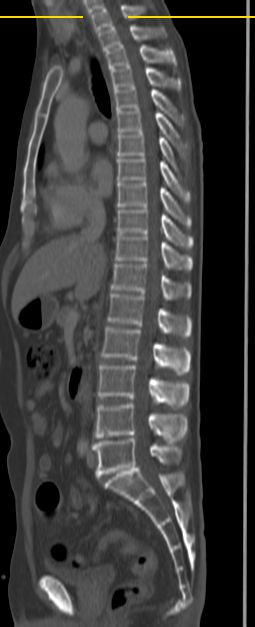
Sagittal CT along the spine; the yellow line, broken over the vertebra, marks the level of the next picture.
The line runs through the body of T1.
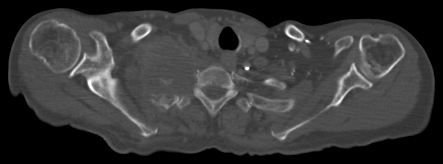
Transverse CT slice, bone window.
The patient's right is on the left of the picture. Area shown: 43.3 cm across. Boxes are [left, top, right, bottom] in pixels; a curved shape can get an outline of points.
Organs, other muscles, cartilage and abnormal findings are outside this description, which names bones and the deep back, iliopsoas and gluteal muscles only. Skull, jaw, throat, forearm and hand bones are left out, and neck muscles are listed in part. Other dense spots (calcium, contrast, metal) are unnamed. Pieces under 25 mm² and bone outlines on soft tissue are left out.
T1: [194, 67, 238, 117]. Part of T2: [237, 98, 250, 111] and [177, 96, 189, 107]. Left clavicle: [284, 24, 307, 42]. Right clavicle at [130, 23, 152, 42]. Left humerus: [356, 33, 405, 80]. Right humerus: [29, 19, 81, 72]. Left scapula at outline 353,62 372,81 368,89 351,89 336,107 324,110 283,139 273,134 322,110 332,98 335,76 346,71 and [334, 36, 352, 56]. Right scapula at outline 92,31 100,32 111,50 114,64 109,73 118,81 121,102 132,115 155,129 149,136 140,133 114,106 93,93 81,74 68,75 83,52 95,50 96,43 90,35. Left paraspinal muscles at [217, 105, 247, 132]. The right paraspinal muscles are at [179, 109, 204, 127]. Right rib at [163, 96, 189, 107]. The left ribs are at [232, 72, 245, 80] and [264, 78, 284, 88] and [248, 93, 293, 111].